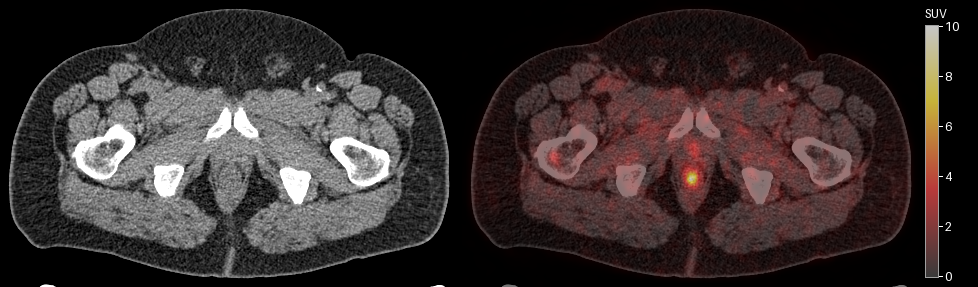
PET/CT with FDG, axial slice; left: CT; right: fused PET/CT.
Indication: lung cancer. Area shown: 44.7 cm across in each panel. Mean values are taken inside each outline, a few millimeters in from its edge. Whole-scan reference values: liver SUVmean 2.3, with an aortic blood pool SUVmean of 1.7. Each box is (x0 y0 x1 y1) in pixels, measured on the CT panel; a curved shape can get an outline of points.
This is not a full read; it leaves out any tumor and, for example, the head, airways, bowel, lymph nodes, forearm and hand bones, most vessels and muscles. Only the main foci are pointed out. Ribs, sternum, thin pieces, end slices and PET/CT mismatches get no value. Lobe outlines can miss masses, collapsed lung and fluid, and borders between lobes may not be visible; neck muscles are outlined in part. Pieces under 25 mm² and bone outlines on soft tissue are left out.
The slice passes through the pelvis.
| Structure | Location | Uptake |
|---|---|---|
| left gluteus maximus | (249 186 397 251) | SUVmean 0.7 |
| right gluteus maximus | (63 178 211 245) | SUVmean 0.7 |
| left iliopsoas | (332 106 357 133) | SUVmean 0.9 |
| right iliopsoas | (110 101 135 123) | SUVmean 1.1 |
| left ischium | (280 168 309 203) | SUVmean 0.9 |
| left pubic bone | (233 108 260 143) | SUVmean 1.2 |
| right ischium | (153 164 183 197) | SUVmean 1.2 |
| right pubic bone | (204 108 229 142) | SUVmean 1.3 |
| left femur | (330 137 389 186) | SUVmean 0.9 |
| right femur | (74 124 134 179) | SUVmean 1.2 |
There is also increased uptake at (224 170 235 185) (peak above SUV 10, the top of the scale), outside the named organs.